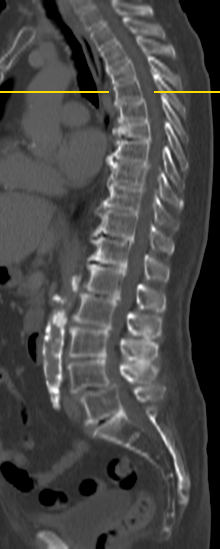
The yellow line on this side view shows where the following axial slice lies.
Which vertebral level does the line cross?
The line runs through the body of T5.
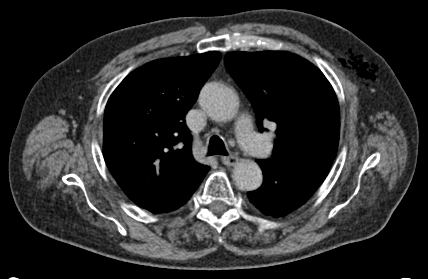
CT, axial slice, soft-tissue window.
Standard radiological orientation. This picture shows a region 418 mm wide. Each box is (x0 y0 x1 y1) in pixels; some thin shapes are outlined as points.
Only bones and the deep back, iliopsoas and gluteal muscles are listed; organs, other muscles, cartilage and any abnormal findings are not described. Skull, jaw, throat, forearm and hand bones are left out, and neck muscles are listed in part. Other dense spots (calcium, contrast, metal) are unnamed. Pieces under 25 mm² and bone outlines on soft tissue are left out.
Anatomy:
- T5 vertebra: (202 172 233 203) and (197 209 238 231)
- Left 4th rib: outline 316,60 323,61 332,70 343,90 344,100 337,97 333,86
- Left 5th rib: outline 344,147 343,165 335,182 323,199 314,205 319,197 317,193
- Left 6th rib: (241 213 275 226)
- Right 3rd rib: outline 128,69 130,69 112,90 101,112 97,115 100,96 108,84
- Right 4th rib: (93 144 106 180)
- Right 5th rib: (122 204 156 222)
- Right 6th rib: (193 202 200 213)
- Sternum: (197 35 231 52)
- Left scapula: outline 376,153 379,155 379,159 375,165 361,174 357,192 345,205 330,216 330,212 336,206 347,201 354,193 365,161
- Right scapula: outline 68,174 74,174 80,179 90,203 106,217 115,219 124,229 124,234 118,230 113,220 101,215 89,205 81,187 63,181 63,177
- Left deep back muscles: (225 223 269 245)
- Right deep back muscles: (171 223 213 246)